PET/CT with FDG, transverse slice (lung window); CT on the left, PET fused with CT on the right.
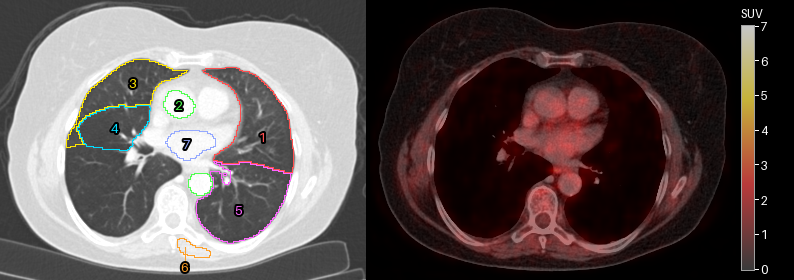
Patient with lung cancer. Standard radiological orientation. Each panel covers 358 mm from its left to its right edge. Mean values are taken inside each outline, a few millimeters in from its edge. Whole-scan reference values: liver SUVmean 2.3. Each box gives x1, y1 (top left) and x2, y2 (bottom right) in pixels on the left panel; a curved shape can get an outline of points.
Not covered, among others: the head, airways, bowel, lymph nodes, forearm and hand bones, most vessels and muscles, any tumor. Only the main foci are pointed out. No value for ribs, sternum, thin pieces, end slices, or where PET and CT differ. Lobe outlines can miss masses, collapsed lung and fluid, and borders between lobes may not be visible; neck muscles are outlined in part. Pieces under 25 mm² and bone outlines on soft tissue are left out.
The slice passes through the chest.
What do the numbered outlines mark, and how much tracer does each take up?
1: left upper lobe, SUVmean 0.4, well below the liver
2: aorta, SUVmean 1.4, below the liver
3: right upper lobe, SUVmean 0.4, well below the liver
4: right middle lobe, SUVmean 0.3, well below the liver
5: left lower lobe, SUVmean 0.3, well below the liver
6: left deep back muscles, SUVmean 1.0
7: left atrium, SUVmean 1.8, below the liver
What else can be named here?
Right lower lobe: x1=65 y1=145 x2=178 y2=237; SUVmean 0.3, well below the liver
Right atrium: x1=157 y1=91 x2=164 y2=104
Main pulmonary artery: x1=197 y1=87 x2=226 y2=117; SUVmean 1.5, below the liver
Right deep back muscles: x1=131 y1=236 x2=169 y2=254; SUVmean 1.2
Left scapula: x1=302 y1=177 x2=315 y2=196
Sternum: x1=174 y1=54 x2=208 y2=65
Vertebrae (parts of two levels): x1=142 y1=187 x2=199 y2=244 and x1=170 y1=236 x2=175 y2=247; SUVmean 1.6
Right ribs: x1=88 y1=73 x2=106 y2=86 and x1=65 y1=110 x2=76 y2=130 and x1=57 y1=147 x2=64 y2=173 and outline 66,199 72,204 82,223 94,235 105,241 118,244 100,244 91,240 77,226 68,209
Left ribs: x1=276 y1=93 x2=290 y2=110 and x1=293 y1=134 x2=299 y2=155 and x1=285 y1=173 x2=296 y2=204 and outline 267,230 266,235 255,246 241,252 217,249 202,241 199,236 202,234 207,240 217,244 238,245 256,238